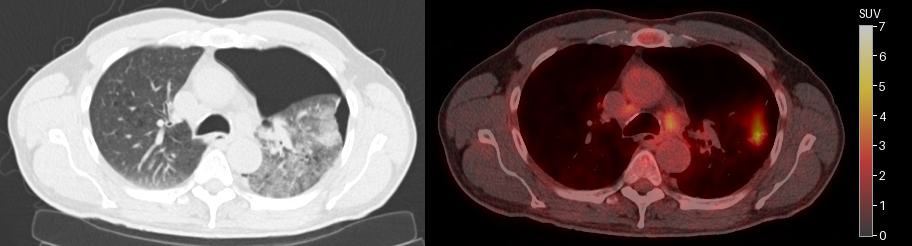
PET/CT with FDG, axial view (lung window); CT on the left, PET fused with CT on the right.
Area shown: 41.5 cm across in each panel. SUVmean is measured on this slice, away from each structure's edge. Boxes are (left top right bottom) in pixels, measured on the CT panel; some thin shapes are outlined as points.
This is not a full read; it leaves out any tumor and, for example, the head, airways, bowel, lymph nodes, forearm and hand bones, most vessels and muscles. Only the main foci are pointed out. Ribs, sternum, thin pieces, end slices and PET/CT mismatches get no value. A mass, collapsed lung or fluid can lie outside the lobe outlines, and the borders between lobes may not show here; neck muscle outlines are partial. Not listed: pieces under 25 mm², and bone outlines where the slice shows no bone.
The slice passes through the chest.
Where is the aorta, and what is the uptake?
At (194 68 235 102) and (228 139 261 171); mean SUV 1.7.
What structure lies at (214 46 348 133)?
Upper lobe of the left lung, mean SUV 0.2.
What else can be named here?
Sternum: (201 28 242 47)
Left scapula: outline 378,134 385,137 382,146 370,155 358,179 328,208 329,201 361,172 366,163 370,145
Right paraspinal muscles: (173 200 207 221); mean SUV 0.9
Left paraspinal muscles: (219 202 255 222); mean SUV 0.7
Right scapula: outline 54,129 60,130 64,135 73,164 95,181 104,195 114,204 113,206 102,205 102,196 96,185 88,177 75,171 66,147 50,139 49,133
Vertebrae (parts of two levels): (196 151 232 184) and (194 186 207 193) and outline 193,189 213,197 232,191 233,198 222,201 216,206 212,227 208,225 211,221 210,206 206,201 194,195 and (219 189 230 193) and (179 199 187 202); mean SUV 1.9
Right ribs: (102 48 126 68) and (82 88 90 110) and (84 129 98 162) and outline 194,178 194,184 170,202 140,198 128,192 128,189 175,191 186,187
Upper lobe of the right lung: (90 46 206 188); mean SUV 0.6
Left ribs: (311 54 335 76) and (347 91 357 116) and (341 132 352 165) and (244 193 315 208)
A focus of increased uptake lies in the chest, left of the midline, next to the upper lobe of the left lung, at (322 113 335 144); SUV up to 4.8 here. There is a focus of increased uptake in the chest, near the midline (SUV up to 3.2 here), at (195 105 204 111).